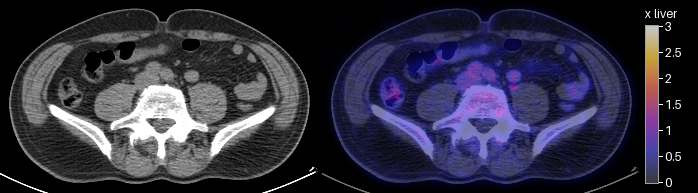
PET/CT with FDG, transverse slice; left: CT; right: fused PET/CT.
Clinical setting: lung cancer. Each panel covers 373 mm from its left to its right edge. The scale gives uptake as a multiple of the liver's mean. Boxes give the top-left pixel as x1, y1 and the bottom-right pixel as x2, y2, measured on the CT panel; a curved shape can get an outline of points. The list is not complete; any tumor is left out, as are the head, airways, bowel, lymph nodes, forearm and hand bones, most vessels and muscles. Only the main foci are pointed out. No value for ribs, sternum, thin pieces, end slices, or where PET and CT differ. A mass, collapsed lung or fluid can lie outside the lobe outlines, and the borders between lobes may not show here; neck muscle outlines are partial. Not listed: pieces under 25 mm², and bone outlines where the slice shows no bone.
Lower abdomen, at the iliac crests.
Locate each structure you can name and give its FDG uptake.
Left common iliac artery: x1=160 y1=68 x2=173 y2=80. Right common iliac artery: x1=146 y1=62 x2=159 y2=75. Left common iliac vein at x1=151 y1=76 x2=157 y2=82. Right common iliac vein at x1=135 y1=74 x2=148 y2=89. Left deep back muscles, x1=167 y1=144 x2=207 y2=174, mean uptake 0.3 times the liver's. Right deep back muscles x1=114 y1=139 x2=155 y2=174: mean uptake 0.3 times the liver's. Left gluteus medius at x1=228 y1=137 x2=246 y2=146. The right gluteus medius is at x1=62 y1=124 x2=93 y2=146. The left psoas is at x1=189 y1=84 x2=224 y2=120, mean uptake 0.2 times the liver's. The right psoas is at x1=94 y1=83 x2=134 y2=118, mean uptake 0.3 times the liver's. Left ilium, outline 269,108 273,108 273,111 268,117 237,132 215,154 211,154 212,143 221,130, mean uptake 0.6 times the liver's. Right ilium outline 50,106 96,127 110,145 109,158 89,135 54,115: mean uptake 0.7 times the liver's. Vertebra, outline 165,86 180,92 188,116 205,125 207,130 192,128 180,139 178,134 170,134 163,142 163,155 160,157 159,143 154,135 146,136 141,133 135,136 131,127 112,129 111,125 134,111 146,89, mean uptake 0.8 times the liver's.